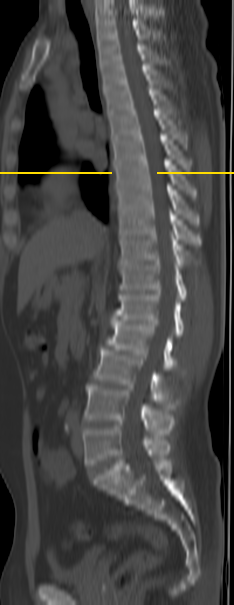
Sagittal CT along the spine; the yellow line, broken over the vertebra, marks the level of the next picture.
Level: T8.
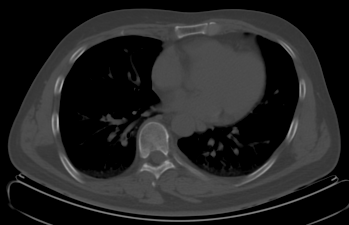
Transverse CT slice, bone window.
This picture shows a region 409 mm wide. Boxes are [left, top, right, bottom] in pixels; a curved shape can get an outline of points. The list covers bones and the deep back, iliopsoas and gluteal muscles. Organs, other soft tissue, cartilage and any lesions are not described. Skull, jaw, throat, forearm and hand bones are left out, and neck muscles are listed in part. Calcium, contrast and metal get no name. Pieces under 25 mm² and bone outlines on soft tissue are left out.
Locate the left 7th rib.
At [286, 119, 297, 143].
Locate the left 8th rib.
Outline 274,158 272,164 261,174 245,183 236,185.
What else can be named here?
Left 6th rib: [299, 80, 305, 100]
Right 8th rib: [60, 155, 82, 182]
T8 vertebra: [139, 122, 168, 157] and [140, 161, 174, 177]
Right deep back muscles: [123, 173, 151, 196]
Left 9th rib: [172, 150, 208, 179]
Right 7th rib: [52, 114, 58, 136]
Right 5th rib: [69, 47, 84, 62]
Left 5th rib: [280, 41, 295, 58]
Sternum: [176, 23, 207, 37]
Left deep back muscles: [160, 171, 206, 194]
Right 6th rib: [54, 77, 63, 94]